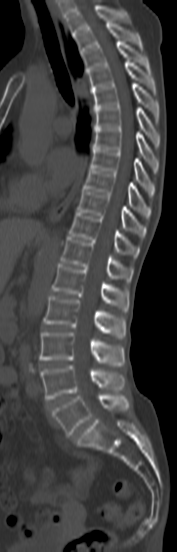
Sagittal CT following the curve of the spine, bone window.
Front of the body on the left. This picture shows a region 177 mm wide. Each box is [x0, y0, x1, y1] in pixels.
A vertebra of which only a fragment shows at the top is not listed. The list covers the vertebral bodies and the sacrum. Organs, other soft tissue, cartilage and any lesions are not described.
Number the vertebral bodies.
Vertebral bodies, top to bottom:
C7: [60, 0, 74, 13] (only partly shown)
T1: [67, 14, 85, 31]
T2: [76, 30, 95, 49]
T3: [83, 48, 105, 65]
T4: [89, 66, 110, 83]
T5: [94, 87, 117, 110]
T6: [97, 108, 119, 128]
T7: [95, 129, 121, 149]
T8: [92, 150, 118, 170]
T9: [87, 171, 115, 191]
T10: [79, 193, 108, 215]
T11: [71, 216, 100, 239]
T12: [63, 242, 93, 266]
L1: [53, 268, 85, 293]
L2: [44, 297, 79, 323]
L3: [41, 333, 73, 359]
L4: [41, 366, 76, 398]
L5: [54, 398, 89, 432]
Sacrum and coccyx: [75, 417, 160, 542]